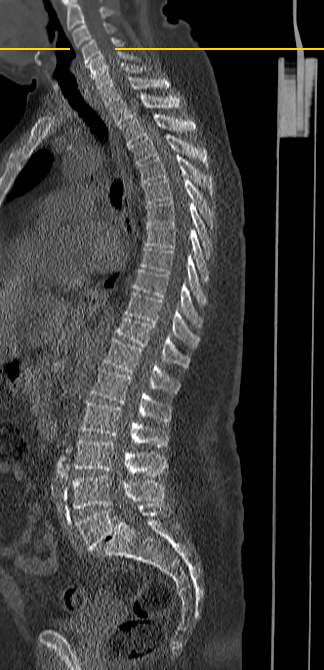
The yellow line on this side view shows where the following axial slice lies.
The line crosses the C4 vertebral body.
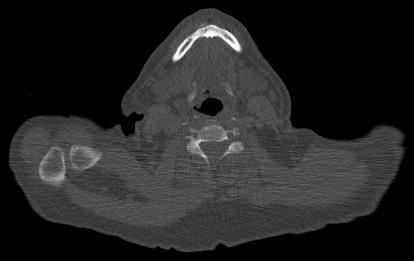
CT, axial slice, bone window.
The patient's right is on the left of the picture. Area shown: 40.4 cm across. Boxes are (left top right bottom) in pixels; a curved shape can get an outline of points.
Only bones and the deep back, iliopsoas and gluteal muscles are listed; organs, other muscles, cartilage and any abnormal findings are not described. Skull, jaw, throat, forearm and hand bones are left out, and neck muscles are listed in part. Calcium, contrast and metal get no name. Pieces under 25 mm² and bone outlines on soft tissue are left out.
[{"structure": "C4 vertebra", "location": "(187 125 242 159)"}, {"structure": "right clavicle", "location": "(69 147 102 168)"}, {"structure": "right scapula", "location": "(39 147 64 186)"}]